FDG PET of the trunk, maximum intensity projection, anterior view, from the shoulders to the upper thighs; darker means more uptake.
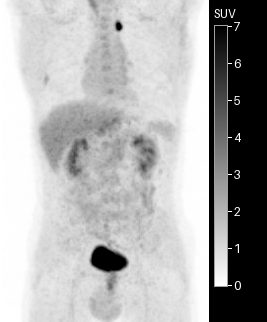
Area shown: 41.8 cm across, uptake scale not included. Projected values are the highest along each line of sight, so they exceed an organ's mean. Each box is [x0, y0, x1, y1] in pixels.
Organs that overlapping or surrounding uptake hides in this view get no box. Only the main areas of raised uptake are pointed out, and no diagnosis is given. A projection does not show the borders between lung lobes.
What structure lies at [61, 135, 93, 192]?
Right kidney, peak SUV 5.1 in this picture.
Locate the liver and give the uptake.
At [37, 102, 129, 187]; projected value about SUV 2.5.
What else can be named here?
Spleen: [134, 117, 175, 150]; projected value about SUV 1.6
Urinary bladder: [88, 245, 129, 276]; peak above SUV 7, the top of the scale
Left kidney: [128, 131, 163, 184]; peak SUV 5.3 in this picture
A focus of increased uptake lies in the left lung field, in or next to the left upper lobe, at [113, 20, 122, 31]; peak above SUV 7, the top of the scale. There is a focus of increased uptake in the lower neck, right of the midline (peak SUV 3.4 in this picture), at [88, 0, 97, 9].